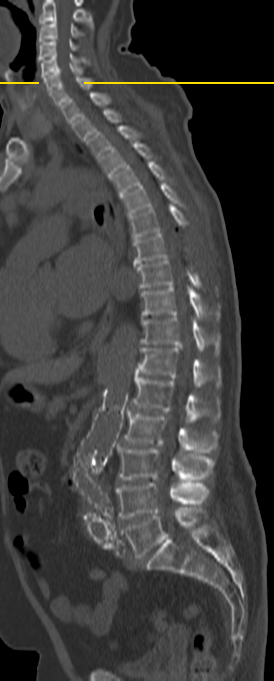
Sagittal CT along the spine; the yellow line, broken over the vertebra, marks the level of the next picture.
The line runs through the body of C6.
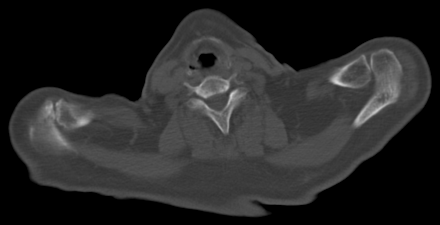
Axial CT, bone window.
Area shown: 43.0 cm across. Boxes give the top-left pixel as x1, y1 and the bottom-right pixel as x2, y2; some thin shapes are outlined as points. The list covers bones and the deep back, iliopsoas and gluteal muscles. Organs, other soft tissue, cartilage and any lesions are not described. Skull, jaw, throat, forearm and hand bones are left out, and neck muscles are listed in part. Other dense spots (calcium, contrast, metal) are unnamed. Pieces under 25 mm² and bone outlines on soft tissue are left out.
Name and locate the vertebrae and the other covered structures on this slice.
On this slice:
C6 vertebra: x1=184 y1=74 x2=235 y2=97
Part of C7: outline 238,88 247,91 229,115 226,134 201,108 187,105 190,98 198,98 208,108 221,111 230,92
Left clavicle: x1=328 y1=56 x2=370 y2=87
Right clavicle: x1=55 y1=100 x2=94 y2=128
Left scapula: x1=353 y1=50 x2=401 y2=128
Right scapula: x1=38 y1=101 x2=76 y2=151 and x1=29 y1=126 x2=35 y2=137
Left deep back muscles (part): x1=233 y1=118 x2=260 y2=151
Right deep back muscles (part): x1=185 y1=120 x2=217 y2=153